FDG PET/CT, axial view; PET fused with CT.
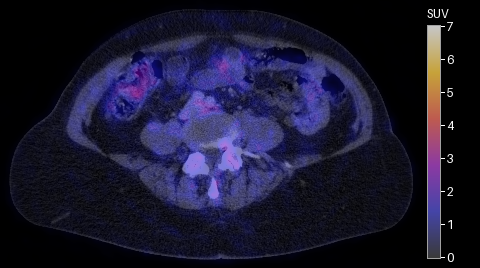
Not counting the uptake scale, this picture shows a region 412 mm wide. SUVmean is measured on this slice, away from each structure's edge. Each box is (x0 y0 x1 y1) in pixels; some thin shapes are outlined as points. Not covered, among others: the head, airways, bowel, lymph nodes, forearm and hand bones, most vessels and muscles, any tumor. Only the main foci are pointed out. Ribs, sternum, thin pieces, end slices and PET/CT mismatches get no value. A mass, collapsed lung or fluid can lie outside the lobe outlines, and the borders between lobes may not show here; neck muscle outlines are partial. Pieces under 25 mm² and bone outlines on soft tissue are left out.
The slice passes through the abdomen.
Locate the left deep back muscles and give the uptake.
At (222 168 279 207); SUVmean 0.8.
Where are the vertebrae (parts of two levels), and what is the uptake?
At (214 138 241 168) and (183 152 202 173) and (193 160 207 174) and (220 160 232 170) and (208 178 218 197); SUVmean 1.7.
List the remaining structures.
Left psoas: (239 112 279 148); SUVmean 1.0
Inferior vena cava: (182 103 198 116)
Left common iliac artery: (205 96 215 107)
Right psoas: (143 120 179 153); SUVmean 1.0
Right common iliac artery: (192 91 203 102)
Right deep back muscles: (142 169 205 207); SUVmean 0.9